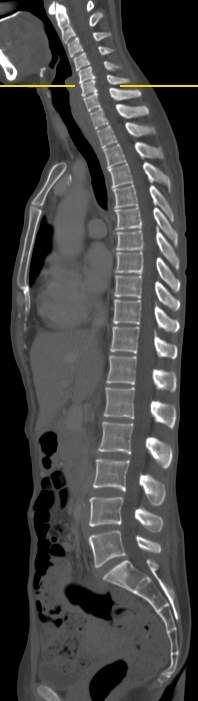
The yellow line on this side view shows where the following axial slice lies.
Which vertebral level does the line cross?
The slice is at C6.
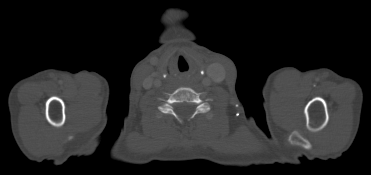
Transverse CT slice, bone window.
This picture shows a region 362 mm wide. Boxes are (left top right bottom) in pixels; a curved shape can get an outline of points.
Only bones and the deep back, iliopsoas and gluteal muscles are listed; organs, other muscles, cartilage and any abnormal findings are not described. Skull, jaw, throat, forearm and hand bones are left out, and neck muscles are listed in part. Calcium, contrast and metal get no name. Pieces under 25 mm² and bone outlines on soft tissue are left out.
C6 at (164 88 206 103) and (158 107 175 115) and (193 107 209 115). Part of C7: (196 102 209 109) and (161 102 171 107). Left humerus: (303 96 328 133). Right humerus: (45 96 65 128). The left scapula is at (288 131 310 149). Right scapula at (66 136 72 141). Left paraspinal muscles (part) at (193 122 211 140). Right paraspinal muscles (part) at (156 125 175 140).